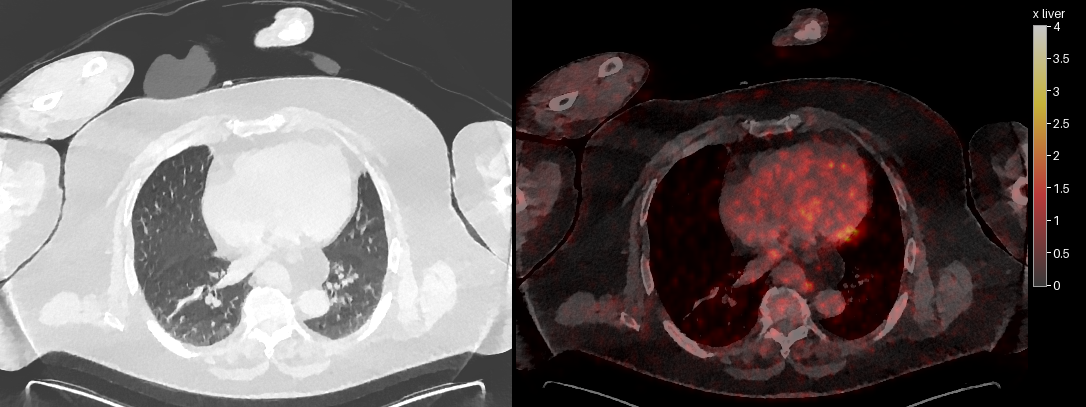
[18F]FDG PET/CT, transverse slice (lung window); left: CT; right: fused PET/CT.
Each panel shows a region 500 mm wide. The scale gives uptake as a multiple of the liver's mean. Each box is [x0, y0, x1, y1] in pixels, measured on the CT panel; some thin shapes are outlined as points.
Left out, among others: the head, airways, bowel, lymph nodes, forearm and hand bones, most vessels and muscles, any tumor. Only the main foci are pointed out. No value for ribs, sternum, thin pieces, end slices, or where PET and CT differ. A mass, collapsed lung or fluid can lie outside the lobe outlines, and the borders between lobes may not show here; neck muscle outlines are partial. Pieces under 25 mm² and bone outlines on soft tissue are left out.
Chest.
| Structure | Location | Uptake |
|---|---|---|
| left lower lobe | [304, 251, 386, 339] | mean uptake 0.3 times the liver's |
| right lower lobe | [141, 247, 251, 346] | mean uptake 0.3 times the liver's |
| right middle lobe | [132, 145, 214, 286] | mean uptake 0.2 times the liver's |
| left upper lobe | [324, 169, 387, 268] | mean uptake 0.2 times the liver's away from the focus |
| myocardium | outline 321,149 336,149 344,156 350,170 351,208 347,220 331,237 311,240 301,233 328,224 341,206 343,173 336,157 323,157 308,170 296,197 279,218 272,214 272,207 298,165 | mean uptake 0.9 times the liver's |
| left atrium | outline 281,222 293,230 293,237 280,243 272,243 265,251 258,252 260,247 271,243 | - |
| right atrium | [204, 182, 271, 244] | mean uptake 0.7 times the liver's |
| left ventricle | [280, 156, 342, 234] | mean uptake 0.9 times the liver's |
| right ventricle | [232, 141, 320, 211] | mean uptake 0.7 times the liver's |
| aorta | [299, 289, 329, 316] | mean uptake 0.6 times the liver's |
| left deep back muscles | [277, 339, 319, 363] | mean uptake 0.3 times the liver's |
| right deep back muscles | [224, 341, 263, 366] | mean uptake 0.3 times the liver's |
| left humerus | [496, 175, 511, 203] | mean uptake 0.5 times the liver's |
| right humerus | [0, 186, 9, 211] | - |
| right scapula | [106, 314, 122, 329] | - |
| sternum | [233, 117, 274, 134] | - |
| vertebrae (parts of three levels) | [245, 287, 291, 323] and [276, 326, 287, 332] and [249, 330, 291, 349] and [265, 350, 272, 357] | - |
| right ribs | [124, 179, 140, 224] and [124, 255, 137, 294] and outline 147,321 153,321 164,333 179,342 184,350 196,355 184,357 164,346 149,329 | - |
| left ribs | [365, 161, 390, 209] and [389, 238, 399, 271] and outline 389,292 391,298 387,311 376,328 365,337 360,338 363,333 368,331 381,299 and [290, 317, 307, 336] | - |
Focal uptake at the edge of the left upper lobe, at [329, 228, 345, 242]: peak uptake 2.7 times the liver's mean.